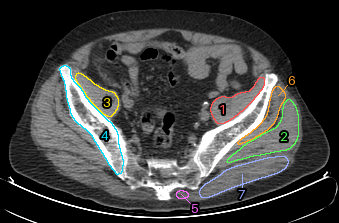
CT, axial slice, soft-tissue window.
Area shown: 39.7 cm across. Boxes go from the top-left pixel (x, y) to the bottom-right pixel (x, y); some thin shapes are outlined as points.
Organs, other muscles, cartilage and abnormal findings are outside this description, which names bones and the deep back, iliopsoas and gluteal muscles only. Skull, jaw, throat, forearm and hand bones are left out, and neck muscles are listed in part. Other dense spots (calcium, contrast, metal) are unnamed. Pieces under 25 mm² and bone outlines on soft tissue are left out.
Pelvis.
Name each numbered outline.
1: left iliopsoas
2: left gluteus medius
3: right iliopsoas
4: right ilium
5: left deep back muscles
6: left gluteus minimus
7: left gluteus maximus
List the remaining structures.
Left ilium: outline (267, 74) (275, 75) (276, 81) (261, 121) (237, 140) (207, 175) (203, 175) (198, 159) (207, 133) (243, 113) (261, 93)
Sacrum: (119, 136) to (205, 199)
Right deep back muscles: (139, 187) to (152, 195)
Right gluteus maximus: (47, 152) to (128, 196)
Right gluteus medius: outline (46, 86) (50, 89) (50, 107) (56, 121) (95, 149) (100, 155) (99, 159) (90, 159) (70, 150) (46, 147) (36, 141) (32, 127) (34, 106) (39, 91)
Right gluteus minimus: outline (55, 79) (60, 83) (68, 112) (87, 132) (89, 140) (67, 126) (56, 114) (51, 89)